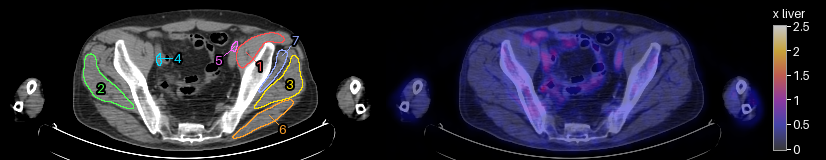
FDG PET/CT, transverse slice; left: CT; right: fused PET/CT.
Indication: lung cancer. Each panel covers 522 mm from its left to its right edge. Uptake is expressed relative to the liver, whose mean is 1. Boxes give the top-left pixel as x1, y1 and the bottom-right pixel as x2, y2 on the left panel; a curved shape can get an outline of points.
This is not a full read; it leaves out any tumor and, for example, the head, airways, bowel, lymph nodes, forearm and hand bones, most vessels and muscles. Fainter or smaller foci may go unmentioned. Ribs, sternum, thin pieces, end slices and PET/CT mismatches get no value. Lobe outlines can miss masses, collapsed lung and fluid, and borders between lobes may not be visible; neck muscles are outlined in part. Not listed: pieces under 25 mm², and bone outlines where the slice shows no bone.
Pelvis.
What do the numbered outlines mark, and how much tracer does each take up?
1: left iliopsoas muscle, about 0.3 x liver
2: right gluteus medius, about 0.3 x liver
3: left gluteus medius, about 0.3 x liver
4: right iliac vein
5: left iliac artery
6: left gluteus maximus, about 0.3 x liver
7: left gluteus minimus, about 0.2 x liver
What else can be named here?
Right iliac artery: x1=155 y1=44 x2=160 y2=55
Left iliac vein: x1=228 y1=51 x2=235 y2=67
Right gluteus maximus: outline 97,103 129,115 155,139 146,141 125,134 98,112; about 0.3 x liver
Right gluteus minimus: outline 100,47 109,51 111,62 126,82 128,92 125,92 102,69 98,54; about 0.3 x liver
Right iliopsoas muscle: x1=106 y1=31 x2=152 y2=72; about 0.3 x liver
Left iliac bone: outline 266,43 273,45 269,71 235,127 229,132 226,122 227,113 237,102 246,68; about 0.5 x liver
Right iliac bone: outline 119,40 123,41 129,59 143,76 155,106 156,121 151,131 138,110 129,84 114,65 115,45; about 0.7 x liver
Sacrum: outline 156,107 165,117 172,135 178,133 179,125 183,123 199,124 207,132 225,113 227,131 222,132 218,137 205,138 200,141 163,138 156,128; about 0.4 x liver